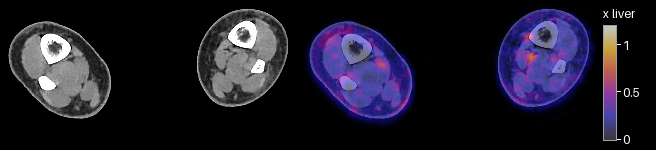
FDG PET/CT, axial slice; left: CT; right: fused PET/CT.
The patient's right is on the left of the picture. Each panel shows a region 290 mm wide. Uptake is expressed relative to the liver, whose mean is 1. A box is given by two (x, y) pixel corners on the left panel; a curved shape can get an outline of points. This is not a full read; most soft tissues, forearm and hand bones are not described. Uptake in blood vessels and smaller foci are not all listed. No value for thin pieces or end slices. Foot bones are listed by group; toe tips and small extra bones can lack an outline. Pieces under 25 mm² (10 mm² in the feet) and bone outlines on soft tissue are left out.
The slice passes through the lower legs.
Left fibula: (252, 60)-(265, 73). Right fibula: (38, 75)-(54, 89). The left tibia is at (229, 20)-(257, 48), mean uptake 0.1 times the liver's. The right tibia is at (40, 34)-(70, 63), mean uptake 0.1 times the liver's.